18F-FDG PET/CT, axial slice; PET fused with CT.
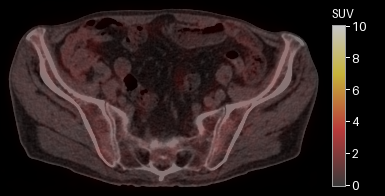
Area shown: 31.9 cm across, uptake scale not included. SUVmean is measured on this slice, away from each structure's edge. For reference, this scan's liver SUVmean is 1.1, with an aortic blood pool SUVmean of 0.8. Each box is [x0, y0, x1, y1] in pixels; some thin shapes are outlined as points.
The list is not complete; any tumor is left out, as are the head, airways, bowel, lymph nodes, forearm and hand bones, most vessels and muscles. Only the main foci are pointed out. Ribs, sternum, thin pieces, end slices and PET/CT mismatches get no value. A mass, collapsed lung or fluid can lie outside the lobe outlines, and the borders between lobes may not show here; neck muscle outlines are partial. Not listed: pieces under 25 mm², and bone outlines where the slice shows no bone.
Pelvic level.
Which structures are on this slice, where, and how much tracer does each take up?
Anatomy and uptake:
- Left iliac artery: [214, 90, 224, 98]
- Right iliac artery: [108, 79, 117, 87]
- Left iliac vein: [205, 96, 221, 106]
- Right iliac vein: [102, 84, 115, 97]
- Left deep back muscles: [178, 173, 186, 177]
- Right deep back muscles: [130, 170, 155, 180]
- Left gluteus maximus: outline 273,135 277,135 280,141 277,151 224,169 233,155; SUVmean 0.4
- Right gluteus maximus: outline 37,127 47,128 81,145 115,170 117,175 96,171 80,161 47,151 37,141; SUVmean 0.4
- Left gluteus medius: outline 305,68 314,75 314,87 300,111 238,148 236,142 250,119 292,95 301,83; SUVmean 0.6
- Right gluteus medius: outline 17,68 23,70 39,95 81,122 86,130 84,140 42,123 28,112 14,86; SUVmean 0.5
- Left gluteus minimus: outline 296,72 297,77 294,84 280,100 264,107 260,111 255,111 255,108 261,102 280,93 290,83
- Right gluteus minimus: outline 28,50 32,50 35,55 41,78 57,95 72,105 72,111 39,91 28,67; SUVmean 0.5
- Left iliopsoas: outline 224,65 232,70 232,83 236,85 255,85 267,76 272,78 254,97 233,100 228,87 216,75; SUVmean 0.7
- Right iliopsoas: [56, 64, 109, 95]; SUVmean 0.6
- Left ilium: outline 282,35 294,35 303,42 292,58 289,83 247,113 226,160 217,168 208,169 211,142 224,117 224,108 254,98 270,84 284,52; SUVmean 0.9
- Right ilium: outline 34,28 43,28 44,44 64,83 82,95 103,101 115,147 110,164 105,163 96,151 76,105 57,94 42,78 39,55 27,38; SUVmean 0.9
- Sacrum: outline 110,105 127,116 127,132 145,142 192,138 199,134 196,119 202,113 220,110 223,115 215,134 210,135 212,141 210,138 207,142 206,164 202,164 198,171 178,169 168,172 159,180 155,172 124,169 118,163 113,121 107,111; SUVmean 0.8